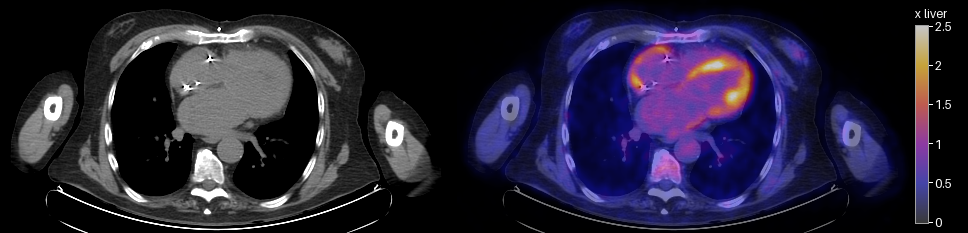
FDG PET/CT, transverse slice; left: CT; right: fused PET/CT.
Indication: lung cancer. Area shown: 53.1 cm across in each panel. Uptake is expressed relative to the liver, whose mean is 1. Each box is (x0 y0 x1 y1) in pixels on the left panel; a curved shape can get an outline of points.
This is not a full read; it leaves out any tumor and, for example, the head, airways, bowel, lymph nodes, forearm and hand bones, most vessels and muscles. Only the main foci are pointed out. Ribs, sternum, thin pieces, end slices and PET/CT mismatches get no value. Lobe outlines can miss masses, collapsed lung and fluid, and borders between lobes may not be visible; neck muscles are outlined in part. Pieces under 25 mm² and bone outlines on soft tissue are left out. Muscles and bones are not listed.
Chest.
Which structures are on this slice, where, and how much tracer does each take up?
On this slice:
- Left lower lobe: (234 125 313 199); mean uptake 0.4 times the liver's
- Right lower lobe: (114 119 193 195); mean uptake 0.3 times the liver's
- Right middle lobe: (112 43 175 127); mean uptake 0.3 times the liver's
- Left upper lobe: (268 51 317 138); mean uptake 0.3 times the liver's
- Myocardium: outline 274,59 285,65 290,73 290,94 277,114 266,119 254,119 250,116 251,113 266,110 279,99 284,83 282,74 274,67 266,67 248,78 229,77 254,62; mean uptake 1.7 times the liver's
- Left atrium: (179 92 248 135); mean uptake 0.8 times the liver's
- Right atrium: (171 51 219 93); mean uptake 1.0 times the liver's
- Left ventricle: (226 68 283 113); mean uptake 1.0 times the liver's
- Right ventricle: (211 47 274 77); mean uptake 0.9 times the liver's
- Aorta: (217 138 243 163); mean uptake 0.8 times the liver's